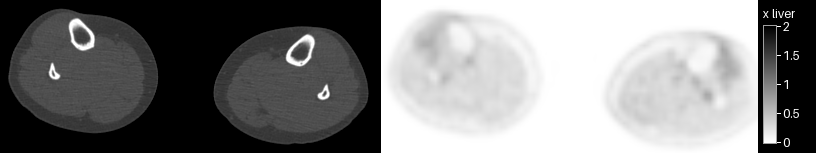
18F-FDG PET/CT, axial view (bone window); left: CT; right: PET, darker meaning more uptake.
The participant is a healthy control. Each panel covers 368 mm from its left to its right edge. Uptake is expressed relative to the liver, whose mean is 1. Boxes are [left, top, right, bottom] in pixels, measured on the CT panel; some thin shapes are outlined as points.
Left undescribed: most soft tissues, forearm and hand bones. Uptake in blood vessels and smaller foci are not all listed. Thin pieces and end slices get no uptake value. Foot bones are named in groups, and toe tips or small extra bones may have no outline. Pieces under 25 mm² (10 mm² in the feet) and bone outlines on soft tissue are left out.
The slice passes through the lower legs.
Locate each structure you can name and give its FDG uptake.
[{"structure": "left fibula", "location": "[317, 84, 329, 100]"}, {"structure": "right fibula", "location": "[48, 63, 59, 80]"}, {"structure": "left tibia", "location": "[285, 33, 315, 67]", "uptake": "mean uptake 0.2 times the liver's"}, {"structure": "right tibia", "location": "[68, 17, 95, 51]", "uptake": "mean uptake 0.1 times the liver's"}]